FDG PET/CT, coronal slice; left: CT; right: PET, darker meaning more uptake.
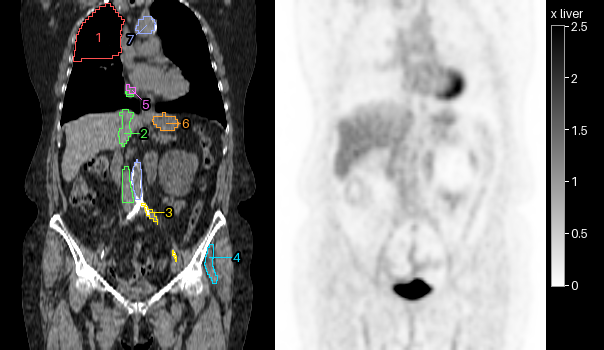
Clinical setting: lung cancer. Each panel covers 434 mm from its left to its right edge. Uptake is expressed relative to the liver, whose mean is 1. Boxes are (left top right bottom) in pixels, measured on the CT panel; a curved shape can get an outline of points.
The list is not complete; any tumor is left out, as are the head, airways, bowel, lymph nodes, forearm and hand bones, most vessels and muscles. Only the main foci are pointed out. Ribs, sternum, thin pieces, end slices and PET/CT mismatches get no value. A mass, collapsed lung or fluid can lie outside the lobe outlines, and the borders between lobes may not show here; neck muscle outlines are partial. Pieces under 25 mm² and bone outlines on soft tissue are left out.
The plane lies in the middle of the trunk.
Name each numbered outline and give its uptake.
1: right upper lobe, mean uptake 0.2 times the liver's
2: inferior vena cava, mean uptake 0.8 times the liver's
3: left iliac or femoral artery
4: left gluteus minimus, mean uptake 0.3 times the liver's
5: right atrium
6: stomach, mean uptake 0.9 times the liver's
7: aorta, mean uptake 0.7 times the liver's
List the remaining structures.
Urinary bladder: (117 281 155 299); peak above 2.5 times the liver's mean, the top of the scale
Left kidney: (179 153 198 186)
Liver: (62 112 121 180) and (130 116 137 133); here 1.1 times the whole liver's mean
Left lower lobe: (156 69 225 127); mean uptake 0.1 times the liver's
Right lower lobe: (61 75 138 124); mean uptake 0.2 times the liver's
Right middle lobe: (70 56 121 80); mean uptake 0.3 times the liver's
Left upper lobe: (151 0 211 77); mean uptake 0.2 times the liver's
Pancreas: (159 134 176 143)
Left thyroid lobe: (137 0 143 5)
Myocardium: (160 69 189 99); peak above 2.5 times the liver's mean, the top of the scale
Left atrium: (130 66 165 93); mean uptake 0.8 times the liver's
Left ventricle: (160 75 180 93); mean uptake 1.1 times the liver's
Right iliac artery: outline 136,203 138,203 138,205 134,218 132,219 132,221 129,222 129,224 122,224 124,219 126,219 129,215 129,212 131,212 132,209 135,208 and (102 247 108 258)
Left external iliac or femoral vein: (171 259 176 274)
Left common iliac vein: (139 209 142 215)
Right external iliac or femoral vein: (100 256 104 271)
Right common iliac vein: (125 206 130 211)
Portal and splenic vein: (156 137 158 140)
Pulmonary artery: (136 37 159 55); mean uptake 0.8 times the liver's
Left gluteus medius: (215 228 230 280); mean uptake 0.3 times the liver's
Right gluteus medius: (42 234 60 280); mean uptake 0.3 times the liver's
Right gluteus minimus: (59 234 71 277); mean uptake 0.3 times the liver's
Left iliopsoas: outline 206,228 208,228 207,236 203,243 197,247 192,258 189,259 188,265 185,268 178,268 176,247 180,253 184,253 188,247 193,247 197,243 and (191 297 203 311); mean uptake 0.3 times the liver's
Right iliopsoas: outline 73,237 77,237 81,244 97,253 98,268 96,271 87,265 86,259 76,246 and (70 294 84 311); mean uptake 0.3 times the liver's
Left hip bone: outline 215,212 221,212 225,219 225,224 221,224 211,237 200,262 200,274 190,274 182,290 167,290 166,293 162,293 159,299 155,299 142,315 142,312 138,311 138,303 147,303 151,297 162,291 163,287 170,284 180,272 188,268 193,256 201,244 204,243 205,237 211,230; mean uptake 0.4 times the liver's
Right ilium, acetabulum and pubic bone: outline 53,216 59,216 61,219 63,227 72,237 77,249 80,250 85,265 93,269 109,287 112,287 116,294 120,294 129,303 136,303 137,311 128,311 124,303 120,302 108,290 93,290 92,284 89,283 87,278 77,274 75,271 75,259 69,244 59,230 51,227 50,222; mean uptake 0.5 times the liver's
Left femur: (185 275 202 293); mean uptake 0.2 times the liver's
Right femur: (76 275 91 293)
Right ribs: (103 0 107 5) and (87 9 93 15) and (69 56 72 61) and (67 69 70 77) and (62 84 65 93) and (59 103 62 108) and (58 122 60 130)
Left ribs: (180 0 187 5) and (195 12 200 18) and (202 28 206 33) and (209 44 211 52) and (212 62 215 71) and (218 81 222 90) and (224 103 227 111) and (226 125 228 133) and (223 147 226 152)